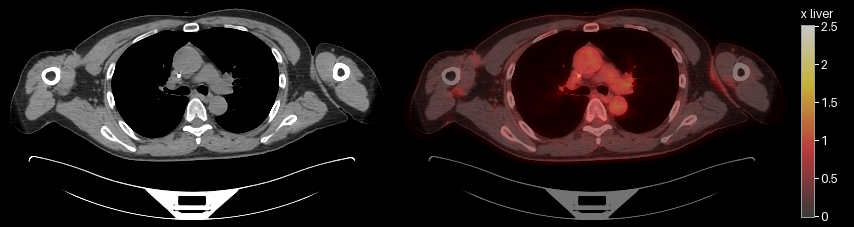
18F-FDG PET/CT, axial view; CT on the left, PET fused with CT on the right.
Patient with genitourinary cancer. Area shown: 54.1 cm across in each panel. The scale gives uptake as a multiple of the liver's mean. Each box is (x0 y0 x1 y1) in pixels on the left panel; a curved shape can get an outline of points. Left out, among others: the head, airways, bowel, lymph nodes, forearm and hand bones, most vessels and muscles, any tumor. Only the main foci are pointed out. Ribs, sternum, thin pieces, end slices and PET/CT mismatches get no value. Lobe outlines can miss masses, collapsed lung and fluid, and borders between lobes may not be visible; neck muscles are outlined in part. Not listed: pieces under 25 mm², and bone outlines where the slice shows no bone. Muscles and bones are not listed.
Thoracic level.
Structures:
- Lower lobe of the left lung: (216 97 273 131); about 0.2 x liver
- Lower lobe of the right lung: (130 96 186 137); about 0.2 x liver
- Upper lobe of the left lung: (192 28 277 101); about 0.2 x liver
- Upper lobe of the right lung: (111 31 192 125); about 0.2 x liver
- Aorta: (174 47 202 73) and (208 95 227 115); about 1.0 x liver
- Pulmonary artery: (193 63 229 93); about 0.9 x liver